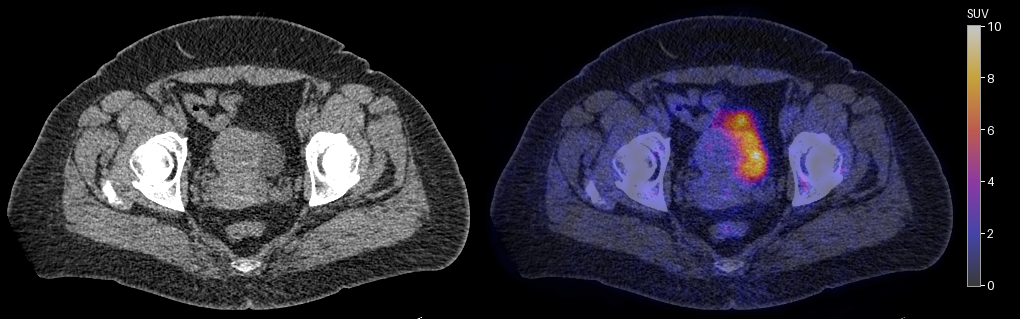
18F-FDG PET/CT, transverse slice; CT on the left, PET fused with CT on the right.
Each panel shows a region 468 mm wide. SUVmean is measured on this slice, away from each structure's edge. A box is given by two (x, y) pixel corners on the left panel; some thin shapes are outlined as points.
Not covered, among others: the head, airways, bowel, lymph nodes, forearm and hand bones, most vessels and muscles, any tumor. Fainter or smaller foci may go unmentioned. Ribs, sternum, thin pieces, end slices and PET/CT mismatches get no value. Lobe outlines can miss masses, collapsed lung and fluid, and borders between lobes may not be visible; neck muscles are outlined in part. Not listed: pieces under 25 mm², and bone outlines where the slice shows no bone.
The slice passes through the pelvis.
Bladder, (249, 132)-(284, 176), peak above the display maximum of SUV 10. The left external iliac or femoral artery is at (307, 105)-(316, 115). Right external iliac or femoral artery: (164, 106)-(174, 116). Left external iliac or femoral vein at (296, 114)-(309, 133). The right external iliac or femoral vein is at (173, 113)-(186, 130). The left gluteus maximus is at (278, 183)-(423, 270), mean SUV 0.6. Right gluteus maximus, outline (73, 192) (85, 195) (96, 205) (115, 214) (179, 229) (187, 239) (211, 255) (214, 273) (195, 276) (155, 254) (81, 233) (73, 227) (67, 213) (67, 202), mean SUV 0.6. The left gluteus medius is at (378, 142)-(402, 196). Right gluteus medius (73, 145)-(105, 196): mean SUV 0.9. Left gluteus minimus (363, 126)-(383, 190): mean SUV 0.8. Right gluteus minimus: (104, 162)-(111, 182). The left iliopsoas muscle is at (310, 94)-(360, 130), mean SUV 1.0. Right iliopsoas muscle (121, 102)-(171, 133): mean SUV 0.9. The left pelvic bone around the acetabulum is at (306, 132)-(359, 205), mean SUV 1.6. Right pelvic bone around the acetabulum, (138, 132)-(186, 211), mean SUV 1.6. The coccyx or lowest sacrum is at (233, 259)-(257, 274). The left femur is at (321, 142)-(361, 180), mean SUV 1.0. The right femur is at (129, 143)-(172, 185) and (102, 180)-(122, 204), mean SUV 1.1.
On PET there is increased uptake at (237, 111)-(284, 181), in or next to the bladder (peak above the display maximum of SUV 10).